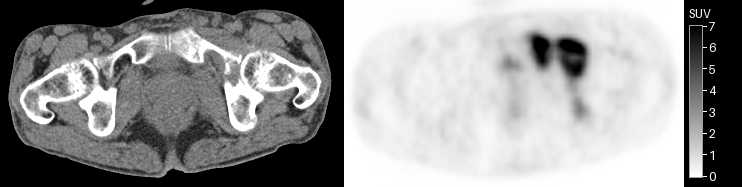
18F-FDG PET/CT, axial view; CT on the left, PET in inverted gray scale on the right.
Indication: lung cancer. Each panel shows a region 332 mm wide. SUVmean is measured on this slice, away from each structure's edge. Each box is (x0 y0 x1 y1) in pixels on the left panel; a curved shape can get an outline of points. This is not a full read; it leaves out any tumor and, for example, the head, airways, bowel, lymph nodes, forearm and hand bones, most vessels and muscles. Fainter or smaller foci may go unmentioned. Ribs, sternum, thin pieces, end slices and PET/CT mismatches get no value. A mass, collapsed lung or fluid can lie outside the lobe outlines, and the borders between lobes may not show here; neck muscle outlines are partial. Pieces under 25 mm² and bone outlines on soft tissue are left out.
The slice passes through the pelvis.
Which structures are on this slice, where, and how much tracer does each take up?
[{"structure": "urinary bladder", "location": "(153 44 178 73)", "uptake": "peak SUV 3.5 in this picture"}, {"structure": "left femoral artery", "location": "(234 21 241 29)"}, {"structure": "right femoral artery", "location": "(93 33 100 40)"}, {"structure": "left femoral vein", "location": "(224 23 235 32)"}, {"structure": "right femoral vein", "location": "(102 35 112 45)"}, {"structure": "left gluteus maximus", "location": "outline 299,115 309,116 309,122 300,134 237,157 213,160 197,168 188,162 188,150 194,144 243,138 281,119", "uptake": "SUVmean about 0.5"}, {"structure": "right gluteus maximus", "location": "(30 127 157 169)", "uptake": "SUVmean about 0.5"}, {"structure": "left iliopsoas", "location": "(247 24 286 51)", "uptake": "SUVmean about 0.6"}, {"structure": "right iliopsoas", "location": "(59 35 89 54)", "uptake": "SUVmean about 0.9"}, {"structure": "left ischium", "location": "(225 82 262 131)", "uptake": "SUVmean about 1.6"}, {"structure": "left pubic bone", "location": "(169 29 233 71)", "uptake": "no mean, as the focus overlaps it"}, {"structure": "right ischium", "location": "(80 88 115 136)", "uptake": "SUVmean about 0.7"}, {"structure": "right acetabulum and pubic bone", "location": "outline 145,32 164,35 164,47 142,64 132,62 127,53 120,54 113,62 112,76 106,76 97,57 112,54", "uptake": "SUVmean about 0.9"}, {"structure": "left femur", "location": "(240 50 320 107)", "uptake": "SUVmean about 0.6"}, {"structure": "right femur", "location": "(20 58 97 123)", "uptake": "SUVmean about 0.5"}]
A focus of increased uptake lies at the edge of the left pubic bone, at (186 34 242 78); peak over SUV 7, where the scale ends.